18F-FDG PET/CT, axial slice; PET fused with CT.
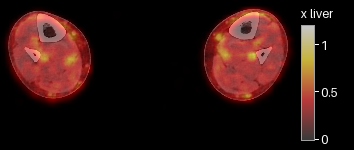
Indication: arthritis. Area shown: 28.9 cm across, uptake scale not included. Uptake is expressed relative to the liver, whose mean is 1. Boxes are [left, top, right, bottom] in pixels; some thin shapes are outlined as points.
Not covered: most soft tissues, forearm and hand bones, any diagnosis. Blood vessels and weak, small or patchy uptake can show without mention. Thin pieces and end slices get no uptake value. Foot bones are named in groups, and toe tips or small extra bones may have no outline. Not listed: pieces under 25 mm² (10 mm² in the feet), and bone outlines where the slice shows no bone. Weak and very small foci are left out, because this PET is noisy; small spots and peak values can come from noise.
Lower legs.
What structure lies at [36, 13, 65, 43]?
Right tibia, mean uptake 0.2 times the liver's.
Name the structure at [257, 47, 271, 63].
Left fibula.
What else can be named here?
Left tibia: [229, 12, 259, 40]; mean uptake 0.1 times the liver's
Right fibula: [25, 47, 39, 61]